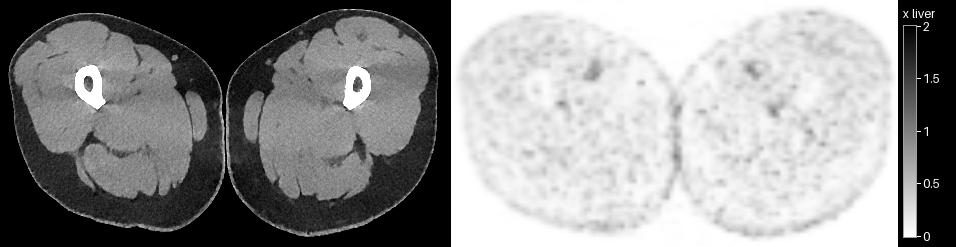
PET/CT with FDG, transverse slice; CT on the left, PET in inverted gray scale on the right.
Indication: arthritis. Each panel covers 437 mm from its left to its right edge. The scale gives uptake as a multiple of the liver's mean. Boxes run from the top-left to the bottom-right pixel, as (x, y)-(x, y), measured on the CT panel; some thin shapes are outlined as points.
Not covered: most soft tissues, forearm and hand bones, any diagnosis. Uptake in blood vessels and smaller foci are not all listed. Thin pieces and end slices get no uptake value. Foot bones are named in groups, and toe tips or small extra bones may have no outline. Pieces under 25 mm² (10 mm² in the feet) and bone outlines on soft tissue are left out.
Thighs.
| Structure | Location | Uptake |
|---|---|---|
| left femur | (344, 65)-(372, 108) | mean uptake 0.1 times the liver's |
| right femur | (73, 63)-(105, 108) | mean uptake 0.1 times the liver's |